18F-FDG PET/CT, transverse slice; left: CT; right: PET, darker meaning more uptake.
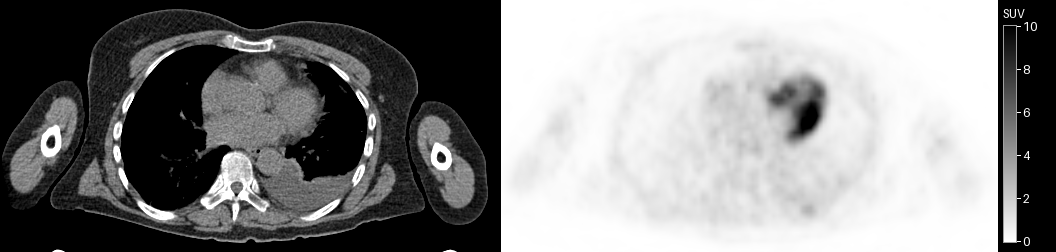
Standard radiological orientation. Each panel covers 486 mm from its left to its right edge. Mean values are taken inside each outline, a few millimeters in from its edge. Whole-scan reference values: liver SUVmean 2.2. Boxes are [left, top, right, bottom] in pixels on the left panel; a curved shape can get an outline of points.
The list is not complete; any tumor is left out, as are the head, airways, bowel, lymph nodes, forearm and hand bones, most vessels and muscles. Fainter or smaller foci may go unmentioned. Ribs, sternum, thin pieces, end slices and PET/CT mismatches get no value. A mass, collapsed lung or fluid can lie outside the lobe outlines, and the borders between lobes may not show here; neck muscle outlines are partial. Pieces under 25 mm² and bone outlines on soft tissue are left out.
The slice passes through the chest.
Outlined structures:
- Left lower lobe: [286, 140, 314, 166]
- Right lower lobe: [121, 130, 228, 209]; SUVmean 0.8, well below the liver
- Right middle lobe: [123, 72, 208, 134] and [220, 50, 233, 60]; SUVmean 0.6, well below the liver
- Left upper lobe: [303, 62, 365, 178]; SUVmean 0.7, well below the liver
- Right upper lobe: [143, 45, 228, 85]
- Myocardium: [268, 82, 317, 132]; SUVmean 8.2, well above the liver
- Left atrium: [211, 113, 282, 145]; SUVmean 1.8, below the liver
- Right atrium: [200, 69, 223, 114]; SUVmean 1.8, below the liver
- Left ventricle: [289, 102, 299, 112] and [277, 113, 283, 120]
- Right ventricle: [246, 59, 288, 92]; SUVmean 1.9, similar to the liver
- Aorta: [221, 76, 257, 109] and [257, 149, 283, 174]; SUVmean 1.7, below the liver
- Left deep back muscles: [240, 206, 279, 225]; SUVmean 1.1
- Right deep back muscles: [192, 204, 230, 226]; SUVmean 1.3
- Left humerus: [431, 142, 450, 169]; SUVmean 0.8
- Right humerus: [41, 125, 61, 156]; SUVmean 0.7
- Sternum: [232, 37, 269, 51]
- Vertebrae (parts of two levels): outline 234,152 250,161 250,189 265,202 267,206 263,211 238,195 244,186 239,180 230,184 231,197 206,208 209,198 224,186 221,162 224,156 and [232, 202, 237, 218]; SUVmean 1.4
- Right ribs: [146, 50, 173, 75] and [123, 93, 133, 112] and [114, 122, 120, 138] and [114, 146, 120, 161] and [120, 169, 126, 188] and [200, 176, 222, 205] and [138, 202, 176, 218]
- Left ribs: [331, 64, 348, 80] and [357, 92, 368, 108] and [369, 115, 374, 129] and [365, 138, 371, 155] and [352, 166, 364, 185] and [252, 181, 258, 193] and [301, 201, 337, 220]